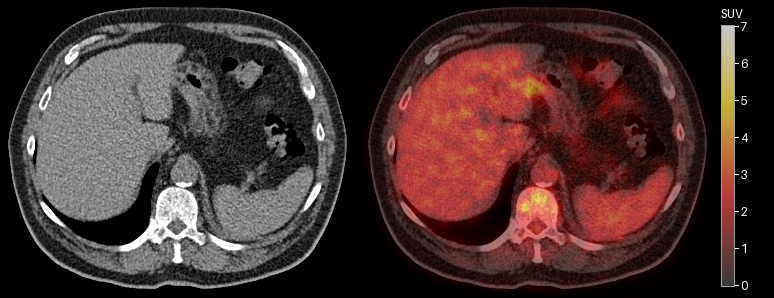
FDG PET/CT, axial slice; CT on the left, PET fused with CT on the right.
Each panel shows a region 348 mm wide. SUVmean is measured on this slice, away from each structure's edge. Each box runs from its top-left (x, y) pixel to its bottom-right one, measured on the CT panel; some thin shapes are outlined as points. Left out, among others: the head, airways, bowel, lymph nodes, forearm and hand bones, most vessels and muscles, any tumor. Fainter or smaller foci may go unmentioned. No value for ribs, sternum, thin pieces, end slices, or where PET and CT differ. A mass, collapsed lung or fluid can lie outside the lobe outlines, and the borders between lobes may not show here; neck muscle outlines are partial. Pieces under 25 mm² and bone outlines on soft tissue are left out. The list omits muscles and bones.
Level of the lung bases and upper abdomen.
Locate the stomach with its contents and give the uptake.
At (172, 61) to (223, 137); mean SUV 1.2; in or next to it: SUV up to 4.5 here.
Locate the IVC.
At (144, 145) to (155, 155).
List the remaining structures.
Portal or splenic vein: (132, 98) to (138, 114) and (245, 172) to (254, 181)
Spleen: (215, 167) to (312, 238); mean SUV 2.4
Liver: (36, 42) to (183, 221); mean SUV 2.4
Aorta: (170, 158) to (197, 184); mean SUV 2.0
Lower lobe of the right lung: outline (155, 164) (157, 172) (149, 196) (148, 220) (132, 240) (124, 243) (90, 240) (73, 231) (59, 215) (82, 224) (100, 224) (128, 215) (138, 203) (147, 173); mean SUV 0.4